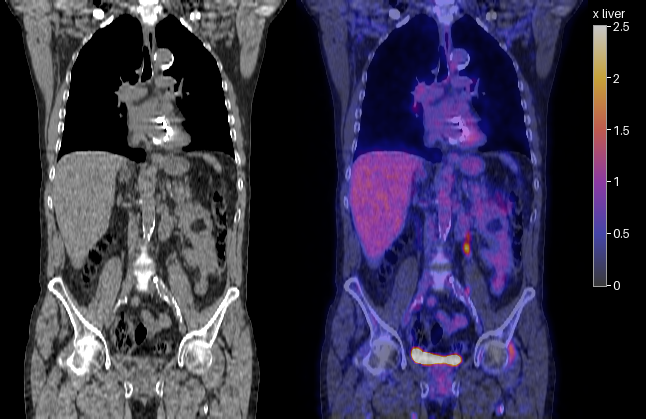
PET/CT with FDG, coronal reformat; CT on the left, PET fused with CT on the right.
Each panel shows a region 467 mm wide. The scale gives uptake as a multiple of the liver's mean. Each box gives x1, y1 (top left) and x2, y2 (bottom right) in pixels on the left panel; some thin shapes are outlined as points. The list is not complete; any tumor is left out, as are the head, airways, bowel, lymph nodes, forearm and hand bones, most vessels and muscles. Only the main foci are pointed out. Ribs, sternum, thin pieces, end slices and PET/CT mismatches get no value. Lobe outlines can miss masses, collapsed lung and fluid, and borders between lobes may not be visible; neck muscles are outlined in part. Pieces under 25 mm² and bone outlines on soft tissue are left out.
The plane lies in the middle of the trunk.
The right adrenal gland is at x1=119 y1=166 x2=129 y2=183. Urinary bladder x1=117 y1=356 x2=163 y2=368: peak over 2.5 x liver, where the scale ends. Liver x1=53 y1=153 x2=126 y2=268: mean uptake on this slice 1.0 times the whole liver's mean. Left lower lobe x1=184 y1=134 x2=233 y2=155: mean uptake 0.1 times the liver's. Right lower lobe x1=59 y1=119 x2=145 y2=158: mean uptake 0.3 times the liver's. The right middle lobe is at x1=65 y1=97 x2=125 y2=124, mean uptake 0.2 times the liver's. Left upper lobe, x1=156 y1=16 x2=230 y2=140, mean uptake 0.2 times the liver's. Right upper lobe, x1=68 y1=16 x2=142 y2=102, mean uptake 0.2 times the liver's. Pancreas x1=171 y1=184 x2=191 y2=202: mean uptake 0.7 times the liver's. Spleen: x1=201 y1=153 x2=220 y2=171. Stomach x1=157 y1=156 x2=189 y2=174: mean uptake 0.8 times the liver's. Myocardium at x1=161 y1=116 x2=189 y2=149. Left atrium, x1=130 y1=100 x2=170 y2=143, mean uptake 0.7 times the liver's. The right atrium is at x1=130 y1=138 x2=135 y2=143. Left ventricle: x1=162 y1=125 x2=177 y2=143. The aorta is at x1=141 y1=178 x2=155 y2=237 and x1=156 y1=50 x2=171 y2=65, mean uptake 0.7 times the liver's. Left iliac artery at outline 155,275 160,278 172,299 175,300 181,321 173,312 171,303 163,299 158,293 154,284. The right iliac artery is at x1=116 y1=300 x2=121 y2=305. Left iliac vein at x1=179 y1=322 x2=185 y2=334 and x1=149 y1=281 x2=153 y2=290. The right iliac vein is at x1=121 y1=275 x2=134 y2=296 and x1=105 y1=313 x2=113 y2=327, mean uptake 0.6 times the liver's. Inferior vena cava: x1=128 y1=213 x2=138 y2=249 and x1=129 y1=141 x2=138 y2=146. Pulmonary artery x1=120 y1=88 x2=145 y2=102 and x1=155 y1=78 x2=170 y2=87: mean uptake 0.7 times the liver's. Left gluteus medius: x1=236 y1=319 x2=241 y2=330. Right gluteus medius, x1=35 y1=300 x2=56 y2=346, mean uptake 0.3 times the liver's. Left gluteus minimus, x1=222 y1=306 x2=236 y2=343, mean uptake 0.2 times the liver's. The right gluteus minimus is at x1=54 y1=300 x2=70 y2=349, mean uptake 0.3 times the liver's. The left iliopsoas is at outline 170,266 178,266 186,278 191,299 198,313 202,313 203,310 207,309 207,306 211,306 220,297 223,297 219,309 197,330 188,330 184,316 179,309 179,303 171,290 169,280 and x1=205 y1=360 x2=221 y2=390, mean uptake 0.2 times the liver's. The right iliopsoas is at x1=70 y1=260 x2=120 y2=327 and x1=70 y1=378 x2=81 y2=390, mean uptake 0.3 times the liver's. Left ilium and acetabulum outline 229,288 236,288 238,296 226,306 216,331 216,337 213,338 213,343 210,346 195,346 194,349 190,349 183,356 183,365 178,365 181,341 184,340 186,335 190,335 191,331 200,331 211,321 215,313 220,309: mean uptake 0.4 times the liver's. Left inferior pubic (ischiopubic) ramus: x1=156 y1=381 x2=162 y2=396. Right ilium and acetabulum, outline 52,278 60,278 65,293 71,300 74,309 80,313 89,325 93,325 97,331 100,331 107,347 108,359 110,360 108,368 105,368 105,356 97,352 96,349 86,349 85,346 81,346 80,349 79,346 74,346 75,331 66,306 48,287, mean uptake 0.5 times the liver's. Right inferior pubic (ischiopubic) ramus: x1=124 y1=381 x2=131 y2=396. Left clavicle at x1=190 y1=13 x2=199 y2=21. The right clavicle is at x1=94 y1=9 x2=102 y2=18. Left femur, x1=185 y1=344 x2=211 y2=368, mean uptake 0.2 times the liver's. Right femur, x1=66 y1=344 x2=101 y2=374 and x1=59 y1=360 x2=62 y2=365, mean uptake 0.2 times the liver's. Vertebrae (parts of four levels) x1=140 y1=0 x2=157 y2=5 and x1=139 y1=6 x2=157 y2=21 and x1=136 y1=253 x2=150 y2=265 and x1=135 y1=269 x2=151 y2=287: mean uptake 0.5 times the liver's. Right ribs: x1=128 y1=6 x2=134 y2=8 and x1=101 y1=16 x2=112 y2=27 and x1=83 y1=34 x2=90 y2=43 and x1=72 y1=53 x2=77 y2=58 and x1=67 y1=72 x2=70 y2=80 and x1=64 y1=91 x2=68 y2=99 and x1=60 y1=109 x2=64 y2=118 and x1=58 y1=122 x2=63 y2=133 and x1=56 y1=141 x2=60 y2=152 and x1=50 y1=166 x2=53 y2=180 and x1=48 y1=197 x2=51 y2=208. The left ribs are at x1=181 y1=19 x2=191 y2=30 and x1=204 y1=44 x2=210 y2=49 and x1=218 y1=63 x2=221 y2=71 and x1=222 y1=81 x2=226 y2=90 and x1=225 y1=100 x2=230 y2=108 and x1=228 y1=116 x2=233 y2=124 and x1=231 y1=131 x2=235 y2=140 and x1=235 y1=153 x2=239 y2=162 and x1=239 y1=178 x2=242 y2=190 and x1=234 y1=209 x2=239 y2=221.
Increased uptake in or close to the urinary bladder lies at x1=116 y1=347 x2=164 y2=365; peak over 2.5 x liver, where the scale ends.